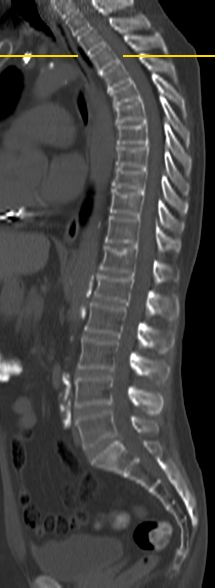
The yellow line on this side view shows where the following axial slice lies.
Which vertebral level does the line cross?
The slice is at T3.
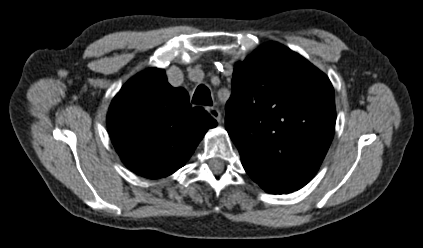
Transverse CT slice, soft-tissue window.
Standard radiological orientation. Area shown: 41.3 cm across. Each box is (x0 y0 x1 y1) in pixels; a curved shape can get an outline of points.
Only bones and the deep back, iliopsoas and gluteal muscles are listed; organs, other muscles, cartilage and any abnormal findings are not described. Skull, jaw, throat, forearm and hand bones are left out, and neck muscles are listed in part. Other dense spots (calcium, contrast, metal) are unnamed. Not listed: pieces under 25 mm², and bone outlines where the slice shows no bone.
T3 vertebra: (203 130 235 160). The part of T4 is at outline 202,164 208,167 216,181 230,166 244,183 228,183 218,194 204,178 187,185 180,183 183,176 192,170 196,172. The left 2nd rib is at (289 44 308 57). Left 3rd rib at (328 70 339 89). Left 4th rib: (336 113 342 135) and (233 157 244 172). The left 5th rib is at outline 323,169 324,172 316,185 298,202 272,203 260,198 261,195 288,195 298,192. Right 1st rib: (149 44 172 68). Right 2nd rib: (106 82 121 97). Right 3rd rib at (99 124 108 149). Right 4th rib at (115 166 150 186) and (171 155 200 179). Sternum at (183 32 241 52). Right clavicle at (181 51 189 61). The left scapula is at outline 367,134 373,134 374,140 362,147 359,159 349,176 321,206 318,206 321,199 339,184 352,167 357,158 359,139. Right scapula at outline 56,128 74,133 81,171 97,194 116,206 118,211 88,203 94,197 92,191 78,170 70,147 54,137. Left deep back muscles at (222 187 253 211). Right deep back muscles: (174 183 211 209).